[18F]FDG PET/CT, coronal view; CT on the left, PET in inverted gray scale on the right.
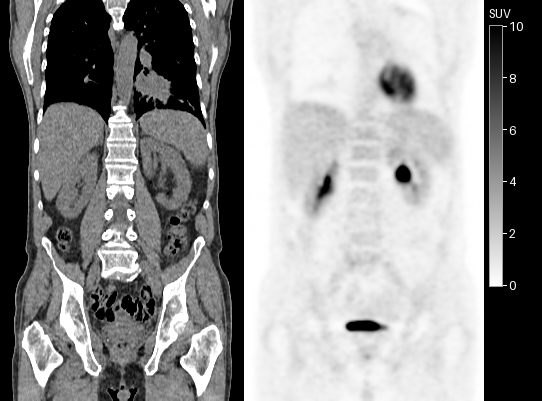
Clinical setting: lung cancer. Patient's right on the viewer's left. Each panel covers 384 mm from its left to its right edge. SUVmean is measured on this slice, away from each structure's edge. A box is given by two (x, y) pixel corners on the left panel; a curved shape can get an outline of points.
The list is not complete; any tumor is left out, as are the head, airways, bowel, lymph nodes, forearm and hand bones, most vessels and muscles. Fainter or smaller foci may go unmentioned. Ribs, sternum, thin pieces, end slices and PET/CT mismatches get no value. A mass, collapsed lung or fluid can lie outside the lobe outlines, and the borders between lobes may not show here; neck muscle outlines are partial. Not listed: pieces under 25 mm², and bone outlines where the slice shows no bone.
The plane lies in the back part of the trunk.
| Structure | Location | Uptake |
|---|---|---|
| right adrenal gland | (95, 135)-(102, 145) | - |
| left kidney | (140, 137)-(190, 209) | SUVmean 2.3 |
| right kidney | (56, 152)-(96, 218) | SUVmean 3.3 |
| liver | (38, 103)-(103, 200) | SUVmean 2.0 |
| left lower lobe | outline (165, 69) (196, 86) (204, 125) (190, 111) (183, 110) (144, 111) (136, 119) (134, 90) (138, 102) (145, 107) (165, 109) (172, 102) (174, 86) and (133, 56)-(139, 78) and (152, 62)-(160, 66) | SUVmean 0.7 |
| right lower lobe | (43, 28)-(111, 121) | SUVmean 0.5 |
| right middle lobe | (46, 56)-(63, 85) | SUVmean 0.4 |
| left upper lobe | (123, 0)-(196, 85) | SUVmean 0.7 |
| right upper lobe | (46, 0)-(108, 59) | SUVmean 0.4 |
| spleen | (140, 111)-(205, 164) | SUVmean 2.2 |
| aorta | (116, 34)-(137, 100) | SUVmean 1.5 |
| left iliac vein | (140, 260)-(160, 295) | SUVmean 1.6 |
| right iliac vein | (87, 262)-(98, 284) | SUVmean 1.4 |
| left gluteus medius | (192, 247)-(219, 318) | SUVmean 0.8 |
| right gluteus medius | (23, 247)-(49, 325) | SUVmean 0.7 |
| left gluteus minimus | (184, 275)-(202, 321) | SUVmean 1.0 |
| right gluteus minimus | (41, 272)-(63, 319) | SUVmean 0.8 |
| left psoas | (136, 171)-(157, 265) | SUVmean 0.8 |
| left iliopsoas | (160, 249)-(192, 282) | SUVmean 0.7 |
| right psoas | (81, 169)-(104, 261) | SUVmean 0.8 |
| right iliopsoas | outline (53, 247) (65, 262) (73, 262) (80, 266) (83, 274) (80, 282) (73, 280) (60, 269) (52, 254) | SUVmean 0.7 |
| left ilium, acetabulum and ischium | outline (198, 236) (202, 236) (204, 243) (197, 258) (191, 264) (183, 283) (186, 321) (178, 328) (174, 340) (169, 343) (167, 348) (162, 350) (158, 358) (157, 370) (153, 374) (146, 374) (144, 370) (145, 364) (156, 346) (156, 334) (158, 333) (158, 324) (163, 308) (163, 289) (170, 281) (174, 281) (178, 275) (182, 274) (189, 265) (194, 254) (194, 240) | SUVmean 1.2 |
| right ilium, acetabulum and ischium | outline (43, 236) (50, 242) (54, 263) (67, 277) (81, 287) (81, 306) (89, 334) (92, 357) (100, 367) (96, 376) (85, 370) (81, 356) (75, 349) (74, 341) (60, 323) (64, 281) (46, 252) (42, 243) | SUVmean 1.2 |
| left femur | (181, 324)-(221, 396) and (175, 322)-(185, 333) | SUVmean 0.8 |
| right femur | (22, 322)-(61, 387) | SUVmean 0.7 |
| left scapula | (201, 0)-(215, 16) and (209, 47)-(216, 70) | SUVmean 0.7 |
| right scapula | outline (34, 0) (41, 1) (37, 9) (31, 39) (29, 61) (32, 81) (30, 83) (27, 80) (23, 52) (34, 18) | SUVmean 1.2 |
| vertebrae (parts of 11 levels) | (106, 0)-(127, 10) and (109, 11)-(122, 21) and (114, 26)-(122, 29) and (109, 107)-(130, 121) and (107, 124)-(135, 140) and (105, 144)-(137, 162) and (106, 165)-(135, 183) and (107, 186)-(117, 198) and (122, 186)-(132, 198) and (104, 208)-(111, 218) and (128, 208)-(135, 220) and (126, 227)-(135, 239) and (103, 229)-(127, 246) and (98, 249)-(136, 274) | SUVmean 1.9 |
| right ribs | (57, 0)-(63, 3) and (46, 15)-(51, 21) and (44, 28)-(48, 35) and (42, 41)-(45, 51) and (42, 60)-(45, 70) and (41, 81)-(45, 96) and (37, 109)-(42, 123) and (34, 139)-(37, 151) and (34, 169)-(37, 179) and (38, 201)-(41, 207) | - |
| left ribs | (184, 4)-(190, 12) and (189, 19)-(194, 27) and (192, 36)-(197, 46) and (194, 52)-(199, 63) and (196, 75)-(200, 87) and (201, 103)-(204, 115) and (207, 133)-(210, 147) and (209, 167)-(212, 177) and (203, 201)-(207, 207) | - |
Increased uptake in or close to the left kidney lies at (150, 163)-(171, 190); peak above SUV 10, the top of the scale. On PET there is increased uptake at (69, 163)-(91, 211), in or next to the right kidney (peak above SUV 10, the top of the scale).
An area of increased uptake lies in the left lung field, in or next to the left lower lobe, covering (134, 62)-(172, 104); peak above SUV 10, the top of the scale.
There is also increased uptake at (101, 320)-(141, 331) (peak above SUV 10, the top of the scale).